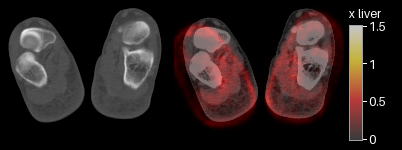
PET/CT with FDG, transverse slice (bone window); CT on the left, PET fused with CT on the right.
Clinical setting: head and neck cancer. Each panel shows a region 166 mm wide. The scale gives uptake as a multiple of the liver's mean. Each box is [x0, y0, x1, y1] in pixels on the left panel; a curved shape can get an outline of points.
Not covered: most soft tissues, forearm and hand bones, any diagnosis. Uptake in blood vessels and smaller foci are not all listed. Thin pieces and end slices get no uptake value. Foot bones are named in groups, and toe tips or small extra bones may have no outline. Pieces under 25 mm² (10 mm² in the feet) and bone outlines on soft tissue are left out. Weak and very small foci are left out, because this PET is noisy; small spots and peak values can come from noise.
The slice passes through the ankles or feet.
The left tarsal bones are at [117, 20, 153, 90], mean uptake 0.1 times the liver's. Right tarsal bones [16, 27, 55, 88]: mean uptake 0.2 times the liver's.